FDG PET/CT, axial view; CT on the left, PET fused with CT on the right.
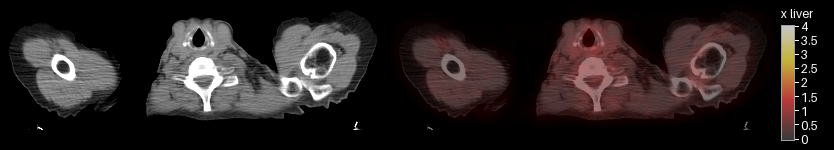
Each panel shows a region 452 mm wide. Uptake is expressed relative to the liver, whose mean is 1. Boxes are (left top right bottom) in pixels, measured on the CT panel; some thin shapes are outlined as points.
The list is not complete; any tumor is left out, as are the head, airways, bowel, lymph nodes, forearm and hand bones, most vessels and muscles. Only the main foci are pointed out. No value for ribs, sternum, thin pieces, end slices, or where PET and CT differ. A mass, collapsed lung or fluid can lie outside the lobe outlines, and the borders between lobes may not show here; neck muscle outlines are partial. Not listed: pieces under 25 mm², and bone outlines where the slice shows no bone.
Level of the lower cervical spine.
Left paraspinal muscles (part) (212 89 232 108): about 0.5 x liver. The right paraspinal muscles (part) are at (174 88 198 107), about 0.4 x liver. Left clavicle at (282 77 301 95). The left humerus is at (301 42 335 79), about 0.2 x liver. Right humerus, (51 53 74 79), about 0.1 x liver. Left scapula at (299 74 330 98). Vertebrae (parts of three levels): (190 58 211 67) and outline 211,63 216,67 231,68 232,71 221,75 222,80 210,92 210,109 205,110 202,97 174,76 187,76 190,67 198,68 and (224 76 237 86).